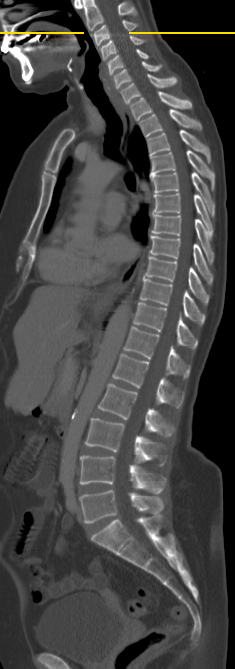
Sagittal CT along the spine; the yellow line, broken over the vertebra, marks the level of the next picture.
The slice is at C3.
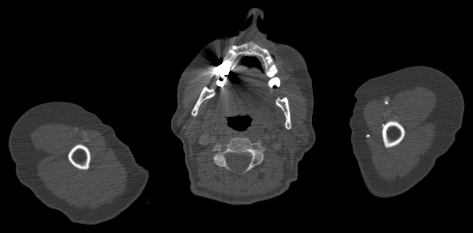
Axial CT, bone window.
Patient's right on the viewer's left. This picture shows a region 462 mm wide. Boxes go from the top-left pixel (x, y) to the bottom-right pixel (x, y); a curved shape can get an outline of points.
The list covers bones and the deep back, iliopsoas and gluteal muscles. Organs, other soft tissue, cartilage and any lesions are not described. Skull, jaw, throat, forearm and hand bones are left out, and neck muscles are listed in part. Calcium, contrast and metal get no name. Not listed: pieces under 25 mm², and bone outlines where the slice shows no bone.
| Structure | Location |
|---|---|
| C3 vertebra | (214, 138) to (264, 170) and (213, 144) to (221, 150) |
| left humerus | (382, 118) to (405, 148) |
| right humerus | (68, 143) to (90, 170) |